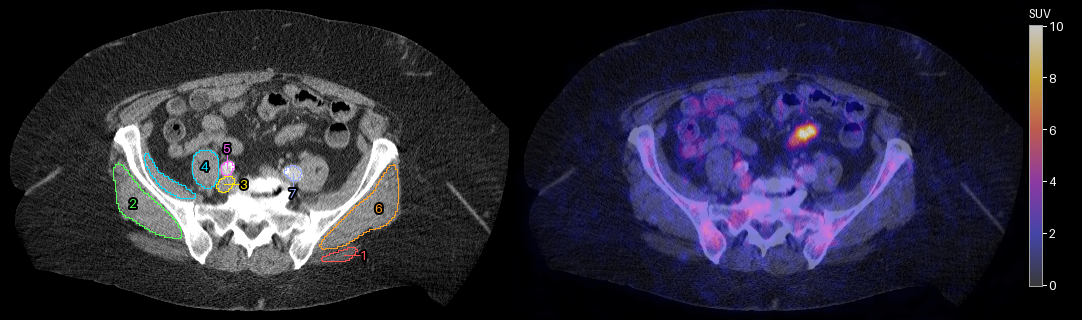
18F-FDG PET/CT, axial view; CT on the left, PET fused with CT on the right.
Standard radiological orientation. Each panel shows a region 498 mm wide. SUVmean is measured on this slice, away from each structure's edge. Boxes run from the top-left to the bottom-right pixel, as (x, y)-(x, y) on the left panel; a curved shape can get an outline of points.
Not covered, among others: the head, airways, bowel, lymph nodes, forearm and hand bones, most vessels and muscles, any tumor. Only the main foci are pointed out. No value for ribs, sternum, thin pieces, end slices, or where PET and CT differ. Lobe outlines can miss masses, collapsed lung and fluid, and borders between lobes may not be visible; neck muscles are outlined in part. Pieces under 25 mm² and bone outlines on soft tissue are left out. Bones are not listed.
Pelvis.
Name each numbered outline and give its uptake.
1: left gluteus maximus
2: right gluteus medius, SUVmean 1.4
3: right iliac vein
4: right psoas and iliacus, SUVmean 1.7
5: right iliac artery
6: left gluteus medius, SUVmean 1.3
7: left iliac artery
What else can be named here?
Left iliac vein: (261, 167)-(291, 184)
Left deep back muscles: (253, 246)-(288, 272); SUVmean 1.1
Right deep back muscles: (212, 242)-(245, 269); SUVmean 1.5
Right gluteus maximus: (129, 232)-(185, 260); SUVmean 0.8
Left iliacus: outline (366, 149) (369, 152) (368, 166) (357, 189) (340, 203) (318, 208) (316, 199) (334, 190) (349, 175); SUVmean 1.6
Left psoas: (299, 156)-(326, 191); SUVmean 1.5
There is also increased uptake at (276, 123)-(302, 145) (peak above SUV 10, the top of the scale), outside the named organs.